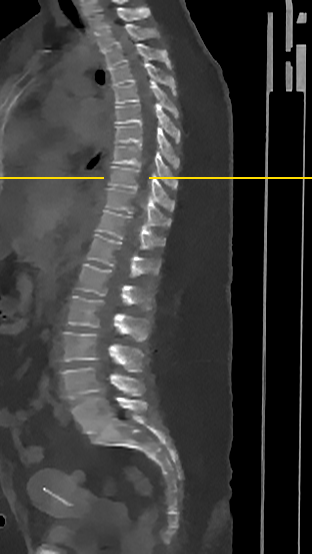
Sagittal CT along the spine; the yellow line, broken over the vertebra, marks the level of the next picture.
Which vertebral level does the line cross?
The line runs through the body of T9.
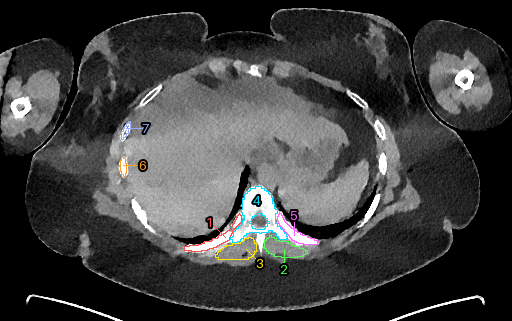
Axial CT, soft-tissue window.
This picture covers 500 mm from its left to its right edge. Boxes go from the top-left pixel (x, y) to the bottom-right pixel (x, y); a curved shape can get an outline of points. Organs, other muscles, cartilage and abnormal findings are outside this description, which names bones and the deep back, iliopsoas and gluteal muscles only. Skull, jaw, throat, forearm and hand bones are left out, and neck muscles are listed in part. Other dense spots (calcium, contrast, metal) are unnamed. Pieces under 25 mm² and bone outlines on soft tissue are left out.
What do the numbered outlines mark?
1: right 9th rib
2: left deep back muscles
3: right deep back muscles
4: T9 vertebra
5: left 9th rib
6: right 7th rib
7: right 6th rib
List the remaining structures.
Part of T8: (256, 236) to (263, 251)
Left 5th rib: (348, 91) to (367, 108)
Left 6th rib: (375, 120) to (384, 137)
Left 7th rib: (380, 154) to (385, 173)
Left 8th rib: (360, 194) to (379, 227)
Right 5th rib: (140, 84) to (160, 105)
Right 8th rib: (132, 200) to (151, 230)
Sternum: (245, 64) to (261, 75)
Left humerus: (456, 68) to (473, 89)
Right humerus: (10, 96) to (29, 116)